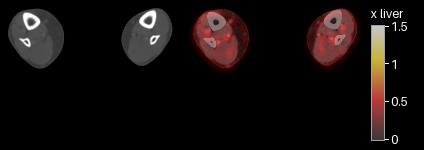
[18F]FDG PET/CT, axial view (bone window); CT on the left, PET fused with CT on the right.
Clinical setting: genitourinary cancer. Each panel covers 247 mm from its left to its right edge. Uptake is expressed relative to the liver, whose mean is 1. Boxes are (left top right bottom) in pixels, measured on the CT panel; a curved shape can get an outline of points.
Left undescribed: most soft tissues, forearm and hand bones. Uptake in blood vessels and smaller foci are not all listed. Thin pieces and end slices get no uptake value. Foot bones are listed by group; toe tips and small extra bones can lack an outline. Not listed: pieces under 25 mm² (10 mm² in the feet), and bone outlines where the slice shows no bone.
The slice passes through the lower legs.
[{"structure": "left fibula", "location": "(149 34 159 44)"}, {"structure": "right fibula", "location": "(19 37 30 46)"}, {"structure": "left tibia", "location": "(139 10 156 29)", "uptake": "mean uptake 0.1 times the liver's"}, {"structure": "right tibia", "location": "(22 12 40 30)", "uptake": "mean uptake 0.1 times the liver's"}]